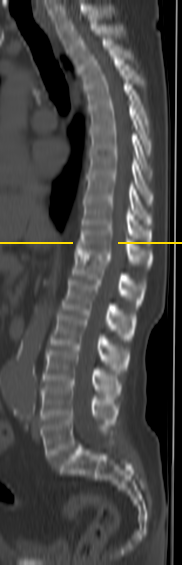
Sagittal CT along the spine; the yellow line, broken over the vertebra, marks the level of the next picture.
The slice is at T11.
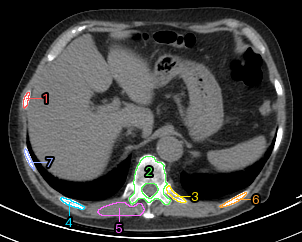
Transverse CT slice, soft-tissue window.
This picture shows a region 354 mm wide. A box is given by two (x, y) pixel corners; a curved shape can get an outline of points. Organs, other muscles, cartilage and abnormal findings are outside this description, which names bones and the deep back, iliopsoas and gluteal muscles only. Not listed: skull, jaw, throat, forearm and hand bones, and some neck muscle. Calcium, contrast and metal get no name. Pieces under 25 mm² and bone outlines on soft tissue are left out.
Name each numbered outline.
1: right 8th rib
2: T11 vertebra
3: left 11th rib
4: right 10th rib
5: right deep back muscles
6: left 10th rib
7: right 9th rib
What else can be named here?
Part of T10: (144, 212)-(152, 217)
Left 8th rib: (275, 81)-(282, 94)
Left 9th rib: (274, 128)-(281, 150)
Right 11th rib: (124, 184)-(132, 196)
Left deep back muscles: (153, 204)-(204, 217)